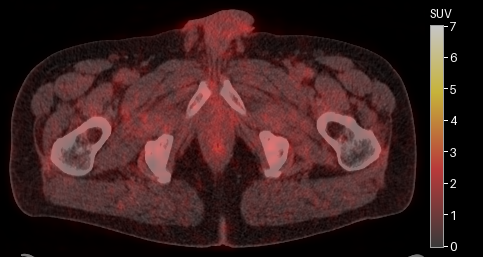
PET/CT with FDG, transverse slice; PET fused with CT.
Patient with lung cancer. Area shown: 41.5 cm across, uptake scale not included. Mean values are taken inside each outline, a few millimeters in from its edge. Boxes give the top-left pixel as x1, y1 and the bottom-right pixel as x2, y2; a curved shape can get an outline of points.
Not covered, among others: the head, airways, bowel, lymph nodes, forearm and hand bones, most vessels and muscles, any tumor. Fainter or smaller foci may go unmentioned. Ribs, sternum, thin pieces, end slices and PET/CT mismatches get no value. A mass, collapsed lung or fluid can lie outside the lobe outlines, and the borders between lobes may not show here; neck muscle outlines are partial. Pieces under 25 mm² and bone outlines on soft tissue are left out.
Pelvis.
Outlined structures:
Left gluteus maximus: x1=243 y1=175 x2=376 y2=224; SUVmean 0.7
Right gluteus maximus: x1=48 y1=176 x2=199 y2=223; SUVmean 0.7
Left iliopsoas: x1=317 y1=76 x2=347 y2=109; SUVmean 1.0
Right iliopsoas: x1=83 y1=84 x2=111 y2=112; SUVmean 1.0
Left ischium: x1=259 y1=130 x2=288 y2=177; SUVmean 1.5
Left pubic bone: x1=220 y1=79 x2=245 y2=117; SUVmean 1.2
Right ischium: x1=145 y1=135 x2=173 y2=183; SUVmean 1.3
Right pubic bone: x1=186 y1=81 x2=210 y2=118; SUVmean 1.5
Left femur: x1=317 y1=112 x2=380 y2=170; SUVmean 0.7
Right femur: x1=51 y1=117 x2=110 y2=175; SUVmean 0.8